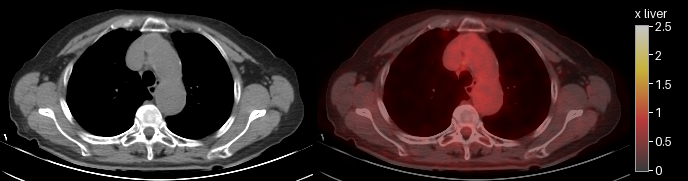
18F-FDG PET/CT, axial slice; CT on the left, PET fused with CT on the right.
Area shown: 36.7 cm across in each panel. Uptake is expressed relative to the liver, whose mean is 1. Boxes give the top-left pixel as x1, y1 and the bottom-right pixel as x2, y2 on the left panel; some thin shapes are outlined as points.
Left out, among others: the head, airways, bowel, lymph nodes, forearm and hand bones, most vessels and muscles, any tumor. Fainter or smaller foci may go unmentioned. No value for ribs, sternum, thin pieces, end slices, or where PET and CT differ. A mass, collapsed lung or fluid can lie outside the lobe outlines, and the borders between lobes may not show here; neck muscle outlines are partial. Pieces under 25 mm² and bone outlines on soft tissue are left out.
Thoracic level.
Structures:
- Lower lobe of the left lung: outline 166,119 179,128 202,136 195,138 180,136 171,131
- Upper lobe of the left lung: x1=168 y1=33 x2=233 y2=136; about 0.2 x liver
- Upper lobe of the right lung: x1=68 y1=29 x2=150 y2=136; about 0.2 x liver
- Aorta: x1=148 y1=38 x2=184 y2=115; about 0.8 x liver
- Left paraspinal muscles: x1=154 y1=144 x2=175 y2=156
- Right paraspinal muscles: x1=122 y1=143 x2=145 y2=156; about 0.4 x liver
- Left scapula: outline 254,110 264,110 265,112 253,119 245,131 230,144 229,154 226,156 216,153 209,155 212,149 235,138 246,127 249,116
- Right scapula: outline 42,108 48,108 53,112 55,120 61,130 83,145 87,151 86,154 82,153 80,146 76,142 60,131 51,117 39,111
- Sternum: x1=142 y1=18 x2=167 y2=31
- Vertebrae (parts of two levels): x1=138 y1=105 x2=161 y2=126 and outline 142,123 144,124 148,124 142,129 142,133 145,139 147,141 150,141 152,139 155,133 155,128 152,125 157,127 157,129 164,136 171,139 174,142 174,146 170,146 169,145 167,145 165,143 161,142 158,140 155,140 154,141 135,141 128,145 124,145 122,142 127,137 133,134 135,134 139,130 140,126 and x1=147 y1=148 x2=152 y2=159
- Right ribs: x1=96 y1=25 x2=114 y2=40 and x1=64 y1=65 x2=71 y2=85 and x1=61 y1=100 x2=71 y2=121 and outline 135,119 138,122 138,129 127,134 117,143 92,143 84,139 84,134 96,137 121,135 133,126
- Left ribs: x1=204 y1=33 x2=226 y2=58 and x1=234 y1=82 x2=239 y2=101 and x1=217 y1=117 x2=233 y2=136 and outline 163,123 166,128 176,136 197,141 198,143 194,146 178,144 174,138 163,132 161,128